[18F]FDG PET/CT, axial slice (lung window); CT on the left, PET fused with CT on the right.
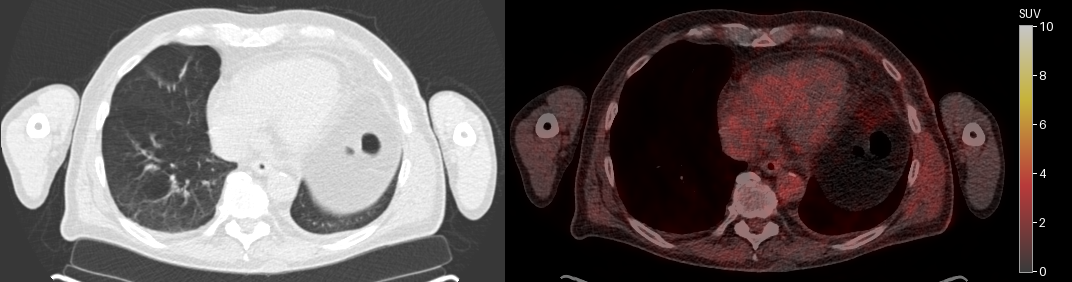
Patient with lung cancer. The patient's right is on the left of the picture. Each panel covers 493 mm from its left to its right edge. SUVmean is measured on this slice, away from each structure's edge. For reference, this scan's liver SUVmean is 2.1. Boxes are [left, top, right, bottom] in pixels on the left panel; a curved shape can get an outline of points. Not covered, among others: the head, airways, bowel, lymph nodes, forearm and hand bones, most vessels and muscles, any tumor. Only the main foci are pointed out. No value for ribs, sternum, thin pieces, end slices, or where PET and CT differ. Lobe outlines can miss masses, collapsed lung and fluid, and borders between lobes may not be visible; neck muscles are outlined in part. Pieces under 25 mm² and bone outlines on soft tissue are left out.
The slice passes through the chest.
| Structure | Location | Uptake |
|---|---|---|
| left lower lobe | outline 400,160 396,186 387,208 367,225 326,236 309,233 292,220 289,210 303,178 321,204 338,212 348,212 373,203 391,182 | SUVmean 0.6, well below the liver |
| right lower lobe | [101, 106, 236, 234] | SUVmean 0.3, well below the liver |
| right middle lobe | [111, 43, 220, 132] | SUVmean 0.2, well below the liver |
| myocardium | [272, 67, 342, 148] | SUVmean 1.2, below the liver |
| right atrium | [208, 92, 260, 156] | SUVmean 1.5, below the liver |
| left ventricle | outline 321,86 327,86 325,99 305,125 294,128 292,123 295,118 | - |
| right ventricle | [234, 58, 330, 123] | SUVmean 1.6, below the liver |
| aorta | [268, 172, 296, 202] | SUVmean 2.0, similar to the liver |
| inferior vena cava | [212, 140, 248, 160] | - |
| left deep back muscles | [252, 240, 310, 260] | SUVmean 0.8 |
| right deep back muscles | [191, 238, 240, 259] | SUVmean 1.1 |
| left humerus | [453, 122, 475, 145] | SUVmean 0.7 |
| right humerus | [27, 113, 49, 137] | SUVmean 0.5 |
| sternum | [242, 36, 265, 46] | - |
| vertebrae (parts of two levels) | [254, 186, 265, 193] and [223, 197, 267, 217] and [226, 221, 239, 229] and [257, 223, 267, 229] and outline 226,227 244,235 253,234 268,227 268,234 252,240 246,248 237,237 228,234 | - |
| right ribs | [118, 57, 139, 76] and [97, 103, 108, 129] and [97, 158, 105, 186] and [208, 208, 226, 233] and outline 121,220 128,221 165,246 161,248 160,246 149,245 138,239 121,223 | - |
| left ribs | [374, 60, 391, 80] and [400, 107, 410, 132] and [398, 160, 408, 185] and outline 369,227 373,227 373,231 368,236 344,248 332,249 323,246 359,234 | - |